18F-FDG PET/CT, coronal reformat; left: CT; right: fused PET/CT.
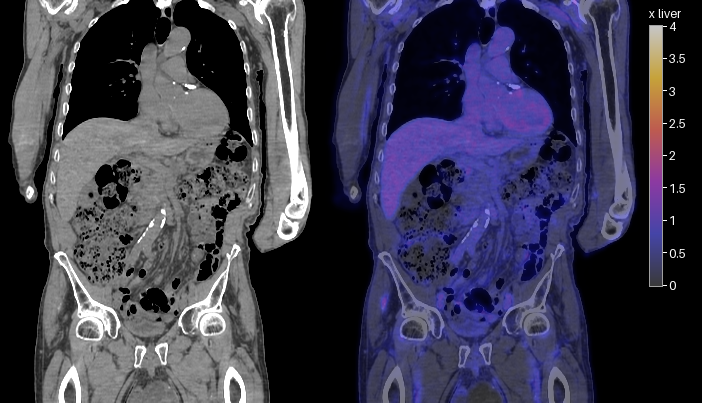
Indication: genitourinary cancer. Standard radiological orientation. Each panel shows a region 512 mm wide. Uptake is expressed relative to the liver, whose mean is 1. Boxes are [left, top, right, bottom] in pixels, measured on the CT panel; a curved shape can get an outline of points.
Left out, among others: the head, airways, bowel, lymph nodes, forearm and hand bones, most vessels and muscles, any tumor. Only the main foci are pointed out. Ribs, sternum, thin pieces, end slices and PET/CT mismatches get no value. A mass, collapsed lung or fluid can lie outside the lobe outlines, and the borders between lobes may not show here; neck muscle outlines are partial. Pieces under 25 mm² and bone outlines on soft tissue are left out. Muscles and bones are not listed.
The plane lies in the middle of the trunk.
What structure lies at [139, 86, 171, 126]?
Right atrium, mean uptake 1.0 times the liver's.
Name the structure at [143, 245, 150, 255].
Left common iliac artery.
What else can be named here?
Right iliac vein: [113, 299, 120, 308]
Inferior vena cava: [133, 117, 156, 131]; mean uptake 0.9 times the liver's
Left iliac vein: [179, 299, 186, 308]
Left iliac artery: [181, 292, 186, 299]
Right ventricle: [167, 123, 177, 129]
Left lower lobe: [242, 133, 251, 146]
Right upper lobe: [72, 0, 159, 80]; mean uptake 0.2 times the liver's
Pulmonary artery: [162, 57, 186, 81]; mean uptake 0.9 times the liver's
Left upper lobe: [174, 1, 249, 134]; mean uptake 0.1 times the liver's
Urinary bladder: [125, 321, 164, 335]; peak uptake 0.8 times the liver's mean
Liver: outline 98,119 117,120 128,125 134,125 141,129 156,132 169,141 195,141 196,144 181,153 172,154 171,156 146,156 136,150 120,151 115,157 104,163 94,174 91,181 79,192 76,209 73,211 72,217 67,222 64,222 56,206 56,177 59,172 62,145 65,138 74,129 85,122; mean uptake on this slice 1.0 times the whole liver's mean
Right middle lobe: [70, 75, 139, 118]; mean uptake 0.1 times the liver's
Stomach: [185, 142, 216, 168]; mean uptake 0.6 times the liver's
Left ventricle: [173, 92, 223, 131]; mean uptake 1.0 times the liver's
Right lower lobe: outline 73,100 85,101 111,116 130,119 121,121 120,119 103,118 102,116 101,118 87,119 74,126 62,137 63,127 68,118 69,104; mean uptake 0.1 times the liver's
Myocardium: outline 197,88 213,89 222,97 227,106 229,114 227,125 213,137 204,138 188,134 180,128 174,118 173,107 193,129 211,132 218,128 224,118 223,107 216,97 211,94 188,96 187,91 189,89; mean uptake 0.9 times the liver's
Right common iliac artery: [130, 242, 143, 260]
Gallbladder: [78, 182, 96, 204]; mean uptake 0.3 times the liver's
Aorta: [161, 29, 189, 59] and [155, 73, 174, 100] and [141, 215, 163, 242]; mean uptake 0.9 times the liver's
Pancreas: [140, 160, 185, 194]; mean uptake 0.7 times the liver's
Portal and splenic vein: [141, 161, 165, 170] and [121, 151, 130, 154]
Right iliac artery: [113, 292, 118, 299]